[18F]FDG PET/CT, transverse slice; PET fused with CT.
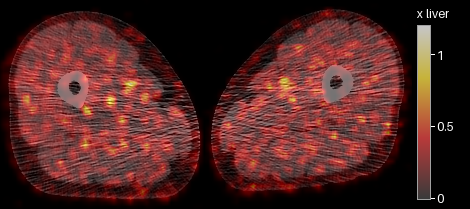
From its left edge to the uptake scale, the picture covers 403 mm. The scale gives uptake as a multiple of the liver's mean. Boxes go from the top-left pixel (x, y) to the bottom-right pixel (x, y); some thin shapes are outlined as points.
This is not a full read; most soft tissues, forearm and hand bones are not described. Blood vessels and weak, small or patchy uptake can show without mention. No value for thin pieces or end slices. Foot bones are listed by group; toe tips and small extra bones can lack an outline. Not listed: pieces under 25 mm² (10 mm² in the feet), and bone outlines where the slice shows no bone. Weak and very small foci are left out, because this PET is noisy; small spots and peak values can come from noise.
Thigh level.
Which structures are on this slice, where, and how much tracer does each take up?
The left femur is at (322, 65) to (353, 102), mean uptake 0.1 times the liver's. Right femur (57, 70) to (88, 108): mean uptake 0.1 times the liver's.